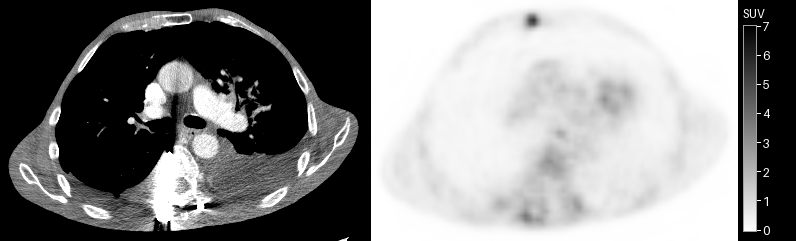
18F-FDG PET/CT, axial view; left: CT; right: PET, darker meaning more uptake.
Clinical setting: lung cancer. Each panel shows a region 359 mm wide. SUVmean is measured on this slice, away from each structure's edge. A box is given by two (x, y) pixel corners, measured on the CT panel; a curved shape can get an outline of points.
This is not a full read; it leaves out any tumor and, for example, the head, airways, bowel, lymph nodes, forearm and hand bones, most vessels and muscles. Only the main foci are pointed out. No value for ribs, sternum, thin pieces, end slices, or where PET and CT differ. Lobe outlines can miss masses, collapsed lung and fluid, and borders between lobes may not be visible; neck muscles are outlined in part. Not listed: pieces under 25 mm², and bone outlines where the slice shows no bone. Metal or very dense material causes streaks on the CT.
Thoracic level.
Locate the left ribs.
At (224, 17)-(234, 22) and (294, 69)-(308, 93) and (308, 105)-(316, 129) and (298, 152)-(308, 175) and (258, 188)-(287, 207).
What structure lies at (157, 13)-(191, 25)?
Sternum.
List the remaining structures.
Right ribs: (78, 46)-(96, 71) and (49, 108)-(60, 124) and (49, 143)-(59, 158) and (58, 176)-(69, 196) and (84, 205)-(110, 218)
Right scapula: outline (21, 164) (29, 167) (46, 191) (63, 196) (66, 201) (62, 202) (52, 198) (37, 184) (29, 183) (21, 174) (19, 168)
Pulmonary artery: (194, 86)-(243, 128) and (146, 108)-(163, 118); SUVmean 1.2
Left upper lobe: (175, 22)-(306, 124); SUVmean 0.3
Aorta: (158, 62)-(193, 91) and (192, 134)-(217, 158); SUVmean 1.2
Left lower lobe: (233, 120)-(306, 154); SUVmean 0.4
Right upper lobe: (55, 28)-(179, 170); SUVmean 0.3
Left deep back muscles: (192, 214)-(218, 221)
Right deep back muscles: (135, 213)-(173, 230)
Right lower lobe: (67, 134)-(168, 192); SUVmean 0.3
Left scapula: outline (347, 120) (349, 128) (344, 140) (331, 152) (323, 164) (312, 173) (306, 174) (310, 167) (318, 164) (329, 153) (333, 147) (335, 136)
Vertebra: (167, 146)-(206, 205) and (158, 160)-(165, 173) and (151, 196)-(157, 202); SUVmean 2.1
Focal uptake at the edge of the sternum, at (155, 14)-(165, 26): peak SUV 5.5 in this picture. Focal uptake in the chest, right of the midline, next to the right deep back muscles, at (148, 209)-(170, 222): peak SUV 3.6 in this picture. Focal uptake in the chest, left of the midline, next to the pulmonary artery, at (231, 96)-(236, 103): peak SUV 3.0 in this picture.